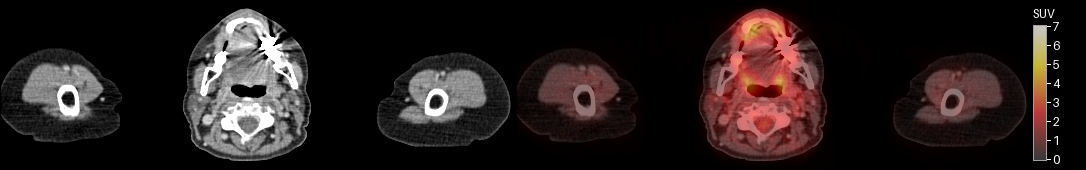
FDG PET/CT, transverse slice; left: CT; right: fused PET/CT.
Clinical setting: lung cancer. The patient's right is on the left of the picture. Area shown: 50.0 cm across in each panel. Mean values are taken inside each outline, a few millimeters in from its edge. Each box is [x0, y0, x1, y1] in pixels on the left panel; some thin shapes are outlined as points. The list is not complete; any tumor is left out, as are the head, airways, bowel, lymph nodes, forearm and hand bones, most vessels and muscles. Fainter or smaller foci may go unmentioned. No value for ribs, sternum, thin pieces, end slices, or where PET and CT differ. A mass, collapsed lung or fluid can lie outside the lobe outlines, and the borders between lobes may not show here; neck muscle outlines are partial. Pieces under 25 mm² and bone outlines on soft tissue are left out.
Level of the upper cervical spine.
| Structure | Location | Uptake |
|---|---|---|
| left humerus | [425, 88, 447, 116] | SUVmean about 0.5 |
| right humerus | [57, 84, 79, 115] | SUVmean about 0.5 |
| cervical vertebra | [219, 104, 273, 143] | - |
A focus of increased uptake lies at the level of the upper neck, over 4 cm in front of the spine, near the midline, at [233, 25, 242, 35]; peak SUV 4.2 in this picture. There is a focus of increased uptake at the level of the upper neck, left of the midline, in front of the spine (peak SUV 4.0 in this picture), at [262, 79, 266, 87].